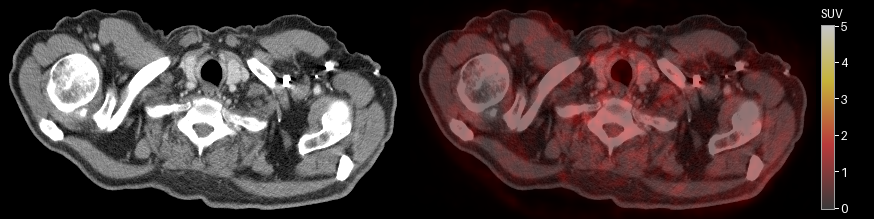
18F-FDG PET/CT, transverse slice; CT on the left, PET fused with CT on the right.
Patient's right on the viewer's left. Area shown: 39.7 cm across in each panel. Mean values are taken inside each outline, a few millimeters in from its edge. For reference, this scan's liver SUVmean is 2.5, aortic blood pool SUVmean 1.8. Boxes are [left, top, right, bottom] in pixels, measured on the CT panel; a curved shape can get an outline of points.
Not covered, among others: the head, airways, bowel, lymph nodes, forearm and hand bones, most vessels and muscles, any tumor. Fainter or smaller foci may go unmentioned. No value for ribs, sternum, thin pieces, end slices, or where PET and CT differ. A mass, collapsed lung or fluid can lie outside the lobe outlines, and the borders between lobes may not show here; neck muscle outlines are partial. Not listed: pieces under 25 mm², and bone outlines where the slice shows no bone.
The slice passes through the thoracic inlet.
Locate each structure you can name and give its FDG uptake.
The left thyroid lobe is at [226, 60, 239, 84]. The right thyroid lobe is at [181, 56, 195, 81]. The left deep back muscles are at [206, 143, 236, 173], SUVmean about 0.7. Right deep back muscles, [163, 135, 191, 165], SUVmean about 0.7. The left clavicle is at [248, 58, 275, 88], SUVmean about 1.1. Right clavicle outline 163,57 169,59 167,66 138,92 120,122 114,128 104,130 123,103 135,76 145,66: SUVmean about 0.7. The left humerus is at [322, 99, 351, 121]. Right humerus, [47, 54, 98, 113], SUVmean about 0.5. Left scapula [298, 116, 351, 153] and [337, 155, 353, 179]: SUVmean about 0.7. The right scapula is at outline 109,93 114,98 114,106 103,130 99,130 91,119 72,113 84,106 90,114 95,113 and [40, 119, 62, 140], SUVmean about 0.6. The vertebrae (parts of two levels) are at [194, 98, 220, 108] and outline 191,109 203,114 219,112 224,124 229,128 237,126 239,130 204,145 200,153 194,141 177,125, SUVmean about 1.0. Right rib: [147, 106, 176, 116]. Left rib: [226, 112, 265, 130].